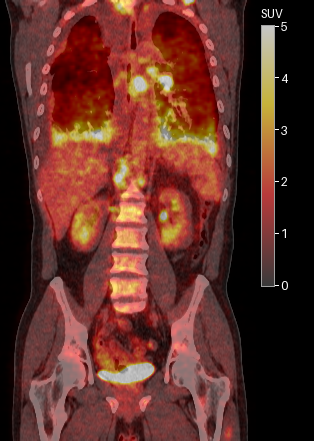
18F-FDG PET/CT, coronal view; fused image.
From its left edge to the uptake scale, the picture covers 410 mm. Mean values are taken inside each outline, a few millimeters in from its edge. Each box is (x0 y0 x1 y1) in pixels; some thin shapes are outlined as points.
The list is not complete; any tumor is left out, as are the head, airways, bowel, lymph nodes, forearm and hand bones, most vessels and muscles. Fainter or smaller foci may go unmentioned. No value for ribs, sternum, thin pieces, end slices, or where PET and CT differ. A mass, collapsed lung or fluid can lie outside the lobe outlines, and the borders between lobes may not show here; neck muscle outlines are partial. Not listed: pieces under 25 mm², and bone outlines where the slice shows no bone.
The plane lies in the back part of the trunk.
Structures:
- Right adrenal: (106 178 110 187)
- Bladder: (130 368 155 380) and (103 370 116 380); peak above the display maximum of SUV 5
- Left kidney: (159 188 191 249); mean SUV 2.1
- Right kidney: (71 197 108 250); mean SUV 2.5
- Liver: (41 146 108 239); mean SUV 2.0
- Upper lobe of the right lung: (50 15 113 76); mean SUV 1.5
- Spleen: (163 144 222 200); mean SUV 2.1
- Aorta: (131 96 148 177) and (137 41 153 63); mean SUV 1.9
- Left iliac vein: (151 308 157 318)
- Left gluteus medius: (201 287 232 371); mean SUV 0.6
- Right gluteus medius: (22 289 56 382); mean SUV 0.6
- Left gluteus minimus: outline 196,315 201,319 202,341 216,368 216,372 209,371 205,365 205,360 198,352 193,335 193,321; mean SUV 0.7
- Right gluteus minimus: outline 59,313 61,313 64,323 61,348 47,371 36,378 36,375 41,371 48,359 55,337 55,323; mean SUV 0.7
- Left iliopsoas muscle: (147 223 190 322); mean SUV 0.7
- Left psoas muscle: (148 214 151 220)
- Right iliopsoas muscle: outline 111,218 113,239 106,288 87,324 83,324 71,311 66,291 70,293 78,304 84,303 83,281 85,274 89,267 90,259 97,249 104,229; mean SUV 0.8
- Left iliac bone and acetabulum: outline 199,274 206,278 208,284 196,306 193,326 191,327 191,339 198,353 198,359 196,361 185,359 178,363 168,372 168,382 164,382 166,362 172,346 171,328 175,321 180,319 187,311; mean SUV 1.1
- Left ischiopubic ramus: (139 396 149 410)
- Right iliac bone and acetabulum: outline 56,276 61,281 64,296 72,316 85,328 85,346 86,354 89,357 89,367 91,368 91,384 87,378 87,372 83,371 77,363 60,361 57,357 64,346 65,321 64,313 57,301 55,291 49,284; mean SUV 1.1
- Right ischiopubic ramus: (106 396 117 412)
- Sacrum: (114 300 144 312); mean SUV 2.0
- Left femur: (172 357 229 440); mean SUV 0.6
- Right femur: (29 358 85 440); mean SUV 0.6
- Right humerus: (31 0 40 1)
- Right scapula: (26 64 30 95) and (38 0 45 5)
- Vertebrae (parts of 7 levels): (120 0 135 7) and (125 6 132 8) and (122 182 142 196) and (116 203 146 222) and (112 227 147 249) and (110 251 147 273) and (110 278 147 297); mean SUV 2.4
- Right ribs: (82 0 96 5) and (64 11 73 20) and (53 28 59 37) and (46 45 53 55) and (43 66 48 74) and (40 84 45 95) and (37 105 42 115) and (34 128 38 140) and (34 156 37 168) and (37 190 41 200)
- Left ribs: (162 0 173 5) and (183 9 192 16) and (200 24 206 33) and (205 39 212 50) and (210 56 216 65) and (213 77 218 85) and (218 101 222 112) and (223 126 229 138) and (226 154 230 166) and (222 188 226 200)
On PET there is increased uptake at (98 362 153 382), in or next to the bladder (peak above the display maximum of SUV 5). On PET there is increased uptake at (160 212 166 220), in or next to the left kidney (peak above the display maximum of SUV 5). On PET there is increased uptake at (81 227 86 237), in or next to the right kidney (SUV up to 4.5 here).
Focal uptake in the chest, left of the midline, at (146 66 173 89): peak above the display maximum of SUV 5. There is a focus of increased uptake in the chest, near the midline (peak above the display maximum of SUV 5), at (120 73 152 91). There is a focus of increased uptake in the lower neck, left of the midline (peak above the display maximum of SUV 5), at (183 0 193 5). Focal uptake in the chest, left of the midline, at (159 126 176 142): peak above the display maximum of SUV 5. There is a focus of increased uptake in the chest, right of the midline (peak above the display maximum of SUV 5), at (83 129 103 140). There is a focus of increased uptake in the lower neck, near the midline, next to the spine (SUV up to 4.7 here), at (113 0 131 14).
There is also increased uptake at (179 135 214 153) and (114 160 126 183) (brightest of these: peak above the display maximum of SUV 5).